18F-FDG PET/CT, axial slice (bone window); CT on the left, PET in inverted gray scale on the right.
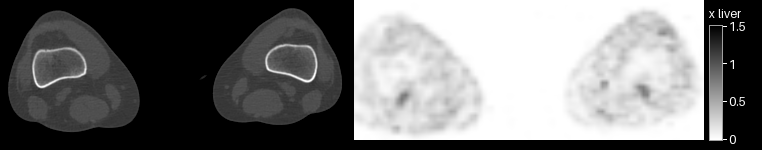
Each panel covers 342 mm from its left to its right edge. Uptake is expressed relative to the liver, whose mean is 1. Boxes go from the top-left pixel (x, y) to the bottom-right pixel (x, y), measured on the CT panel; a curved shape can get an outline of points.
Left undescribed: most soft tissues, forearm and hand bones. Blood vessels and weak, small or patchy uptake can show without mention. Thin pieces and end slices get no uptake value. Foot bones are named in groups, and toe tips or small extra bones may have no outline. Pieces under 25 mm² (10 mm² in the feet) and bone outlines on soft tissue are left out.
The slice passes through the thighs.
Left femur (264, 43) to (317, 82): mean uptake 0.1 times the liver's. The right femur is at (31, 47) to (87, 88), mean uptake 0.1 times the liver's.